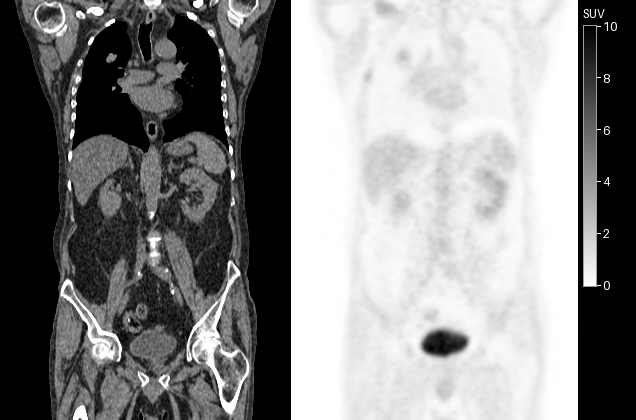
FDG PET/CT, coronal slice; CT on the left, PET in inverted gray scale on the right.
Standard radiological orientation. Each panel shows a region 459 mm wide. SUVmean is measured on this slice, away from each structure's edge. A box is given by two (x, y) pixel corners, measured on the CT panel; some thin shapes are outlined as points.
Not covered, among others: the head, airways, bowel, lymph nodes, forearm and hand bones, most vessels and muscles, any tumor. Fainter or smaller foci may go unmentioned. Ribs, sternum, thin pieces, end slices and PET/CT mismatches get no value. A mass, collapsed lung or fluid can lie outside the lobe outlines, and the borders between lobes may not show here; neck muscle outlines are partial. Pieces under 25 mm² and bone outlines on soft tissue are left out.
The plane lies in the middle of the trunk.
On this slice:
Left adrenal: (168, 157)-(176, 171)
Right adrenal: (122, 154)-(133, 170)
Bladder: (130, 330)-(176, 359); SUV up to 9.9 here
Left kidney: (179, 167)-(217, 220); mean SUV 2.4
Right kidney: (98, 178)-(120, 216); mean SUV 2.1
Liver: (72, 135)-(127, 203); mean SUV 1.8
Lower lobe of the left lung: (164, 96)-(228, 147); mean SUV 0.3
Lower lobe of the right lung: (73, 97)-(148, 149); mean SUV 0.4
Middle lobe of the right lung: (77, 82)-(126, 102); mean SUV 0.5
Upper lobe of the left lung: (168, 17)-(220, 102); mean SUV 0.4
Upper lobe of the right lung: (79, 22)-(130, 89); mean SUV 0.4
Spleen: (185, 133)-(224, 173); mean SUV 1.6
Stomach with its contents: (166, 139)-(191, 155); mean SUV 1.3
Left atrium: (134, 84)-(171, 111); mean SUV 1.6
Aorta: (142, 146)-(160, 213) and (154, 41)-(176, 57); mean SUV 1.6
Left iliac artery: (163, 266)-(170, 275)
Right iliac artery: (126, 272)-(141, 286)
Left iliac vein: outline (149, 264) (162, 266) (167, 272) (171, 282) (177, 287) (182, 296) (182, 305) (177, 301) (168, 281) (154, 273)
Right iliac vein: (117, 289)-(128, 314)
Right common iliac vein: (134, 257)-(143, 276)
IVC: (136, 240)-(144, 252)
Portal or splenic vein: (189, 157)-(194, 162)
Pulmonary artery: (126, 69)-(151, 83) and (157, 64)-(173, 74); mean SUV 1.4
Left gluteus medius: (230, 279)-(247, 346); mean SUV 1.0
Right gluteus medius: (56, 315)-(68, 346); mean SUV 1.1
Left gluteus minimus: (219, 298)-(233, 348); mean SUV 0.8
Right gluteus minimus: (66, 302)-(81, 340); mean SUV 0.9
Left iliopsoas muscle: outline (171, 232) (179, 238) (179, 241) (182, 242) (187, 251) (196, 290) (199, 295) (205, 296) (209, 292) (217, 291) (222, 285) (220, 295) (198, 320) (196, 320) (191, 307) (183, 297) (173, 271) (171, 246) (169, 245); mean SUV 1.0
Right iliopsoas muscle: outline (119, 261) (123, 261) (123, 267) (125, 268) (125, 286) (112, 315) (111, 327) (109, 331) (105, 331) (89, 309) (80, 301) (79, 296) (102, 306) (107, 301) (113, 270) and (85, 362)-(95, 383); mean SUV 0.9
Left iliac bone and acetabulum: outline (229, 261) (236, 266) (238, 275) (232, 281) (229, 290) (224, 296) (217, 323) (214, 326) (218, 334) (217, 340) (214, 338) (202, 338) (192, 350) (190, 349) (190, 359) (187, 361) (185, 352) (188, 337) (193, 326) (224, 290) (227, 284) (227, 262); mean SUV 1.1
Left pubis: (158, 373)-(168, 389)
Right iliac bone and acetabulum: outline (65, 279) (71, 281) (76, 297) (88, 309) (99, 327) (117, 337) (123, 354) (118, 361) (107, 357) (104, 349) (99, 344) (91, 342) (87, 333) (87, 322) (82, 320) (76, 307) (60, 295) (60, 289); mean SUV 0.9
Right pubis: (138, 371)-(148, 385)
Left clavicle: (194, 0)-(201, 6)
Right clavicle: (88, 7)-(101, 14)
Left femur: (192, 337)-(248, 413); mean SUV 0.4
Right femur: (92, 341)-(107, 359) and (73, 405)-(87, 419); mean SUV 0.6
Left humerus: (228, 0)-(257, 18); mean SUV 0.3
Right humerus: (34, 2)-(64, 33); mean SUV 0.3
Left scapula: (227, 7)-(242, 25) and (213, 0)-(217, 3); mean SUV 0.8
Right scapula: (55, 22)-(65, 36) and (76, 11)-(83, 16)
Vertebrae (parts of two levels): (144, 0)-(160, 5) and (148, 236)-(159, 256)
Right ribs: (105, 19)-(113, 25) and (88, 37)-(92, 44) and (77, 60)-(81, 65) and (76, 77)-(79, 83) and (72, 88)-(75, 95) and (71, 101)-(75, 108) and (72, 112)-(75, 121) and (70, 129)-(73, 138) and (68, 150)-(71, 160) and (67, 180)-(70, 188)
Left ribs: (187, 13)-(196, 20) and (208, 30)-(213, 36) and (218, 49)-(222, 55) and (221, 66)-(224, 72) and (221, 81)-(224, 87) and (221, 94)-(224, 100) and (223, 111)-(226, 117) and (225, 127)-(229, 134) and (229, 146)-(231, 155) and (232, 169)-(233, 179) and (232, 197)-(233, 203)
Focal uptake in the lower neck, right of the midline, next to the right clavicle, at (87, 4)-(99, 6): SUV up to 2.9 here.